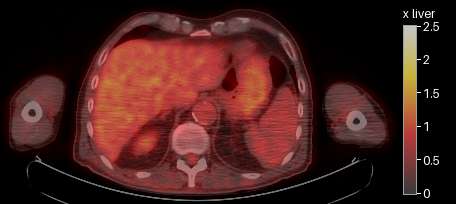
PET/CT with FDG, axial slice; fused image.
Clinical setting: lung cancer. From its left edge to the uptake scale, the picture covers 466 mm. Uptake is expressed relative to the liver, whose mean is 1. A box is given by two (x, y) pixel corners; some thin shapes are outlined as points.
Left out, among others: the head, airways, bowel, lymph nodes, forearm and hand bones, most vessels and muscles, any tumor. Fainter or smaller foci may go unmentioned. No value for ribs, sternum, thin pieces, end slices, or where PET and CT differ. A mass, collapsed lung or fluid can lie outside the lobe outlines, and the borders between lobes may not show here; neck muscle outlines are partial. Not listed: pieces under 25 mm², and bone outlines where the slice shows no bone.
Lower chest and upper abdomen.
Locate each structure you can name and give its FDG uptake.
| Structure | Location | Uptake |
|---|---|---|
| right adrenal gland | (157, 111)-(169, 119) | - |
| right kidney | (135, 133)-(156, 154) | mean uptake 1.1 times the liver's |
| liver | (93, 40)-(226, 160) | mean uptake on this slice 1.0 times the whole liver's mean |
| left lower lobe | (290, 68)-(295, 82) | - |
| right middle lobe | outline (139, 27) (155, 28) (145, 32) (141, 36) (130, 37) (129, 39) (118, 42) (127, 33) (132, 32) | - |
| spleen | (244, 87)-(294, 167) | mean uptake 0.7 times the liver's |
| stomach | (215, 58)-(271, 119) | mean uptake 1.0 times the liver's |
| right ventricle | (241, 45)-(246, 50) | - |
| aorta | (193, 102)-(216, 124) | mean uptake 0.8 times the liver's |
| inferior vena cava | (163, 100)-(176, 108) | - |
| left deep back muscles | (197, 169)-(239, 187) | mean uptake 0.4 times the liver's |
| right deep back muscles | (149, 168)-(185, 187) | mean uptake 0.4 times the liver's |
| left humerus | (346, 110)-(365, 129) | mean uptake 0.1 times the liver's |
| right humerus | (21, 101)-(41, 122) | mean uptake 0.2 times the liver's |
| sternum | (193, 30)-(209, 35) | - |
| vertebrae (parts of two levels) | (174, 123)-(205, 137) and (186, 150)-(198, 151) and (199, 159)-(205, 165) and (177, 160)-(182, 165) and (178, 165)-(204, 186) | - |
| right ribs | (98, 51)-(106, 65) and (92, 76)-(97, 89) and (88, 100)-(92, 111) and (87, 123)-(92, 136) and (101, 156)-(111, 168) and (137, 172)-(150, 177) | - |
| left ribs | (285, 44)-(295, 60) and (298, 79)-(304, 93) and (298, 104)-(302, 116) and (296, 127)-(300, 138) and (282, 153)-(292, 164) and (242, 174)-(259, 178) | - |